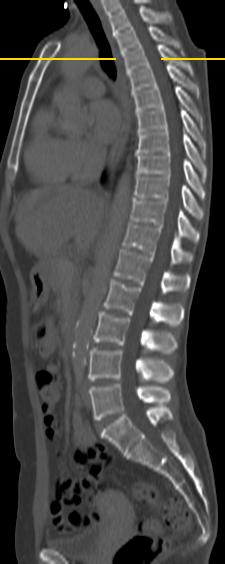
The yellow line on this side view shows where the following axial slice lies.
The slice is at T4.
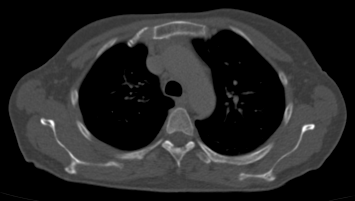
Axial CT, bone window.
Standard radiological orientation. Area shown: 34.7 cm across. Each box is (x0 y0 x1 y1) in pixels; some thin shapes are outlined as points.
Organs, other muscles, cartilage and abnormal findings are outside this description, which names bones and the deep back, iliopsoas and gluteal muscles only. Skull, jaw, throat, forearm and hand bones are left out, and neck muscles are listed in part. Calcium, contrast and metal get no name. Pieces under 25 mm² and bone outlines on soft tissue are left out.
The T4 vertebra is at (166 108 192 134) and (161 141 194 165). The part of T5 is at (196 152 209 162) and (186 141 194 145). The left 2nd rib is at (232 27 252 43). Left 3rd rib: (280 72 286 85). Left 4th rib: (284 103 291 123). Left 5th rib at outline 196,140 224,157 242,157 272,144 259,159 248,164 232,164 211,160. Right 2nd rib: (96 38 115 57). Right 3rd rib at (72 91 77 107). Right 4th rib at (76 121 91 140). Right 5th rib at (118 138 162 158). Sternum at (152 20 205 38). Left scapula: outline 309,123 314,127 302,135 293,151 275,164 272,171 273,179 239,177 241,172 258,174 267,171 295,146 302,126. The right scapula is at outline 42,118 53,120 58,139 80,160 92,163 112,160 118,165 81,164 74,173 68,172 65,168 70,163 70,157 57,142 52,129 41,123. Left deep back muscles: (183 154 206 173). Right deep back muscles: (147 152 172 171).